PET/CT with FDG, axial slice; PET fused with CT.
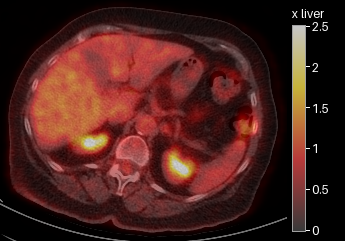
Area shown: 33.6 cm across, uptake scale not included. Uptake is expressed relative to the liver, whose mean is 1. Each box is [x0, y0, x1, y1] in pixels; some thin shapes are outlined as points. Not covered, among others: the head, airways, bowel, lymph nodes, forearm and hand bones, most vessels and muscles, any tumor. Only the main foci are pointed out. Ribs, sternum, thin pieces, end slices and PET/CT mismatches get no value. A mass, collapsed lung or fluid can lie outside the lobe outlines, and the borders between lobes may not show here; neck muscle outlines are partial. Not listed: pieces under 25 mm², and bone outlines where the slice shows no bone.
Abdomen.
Left adrenal gland: [160, 123, 171, 136]. Left kidney [161, 151, 191, 183]: mean uptake 1.8 times the liver's. The right kidney is at [74, 134, 108, 154], mean uptake 2.1 times the liver's. The liver is at [30, 34, 192, 150], here 1.0 times the whole liver's mean. The spleen is at [188, 141, 245, 193], mean uptake 0.7 times the liver's. Stomach [170, 57, 203, 100]: mean uptake 0.5 times the liver's. Aorta, [135, 115, 155, 134], mean uptake 0.9 times the liver's. Inferior vena cava, [108, 106, 132, 123], mean uptake 0.9 times the liver's. Portal and splenic vein: [187, 141, 204, 150] and [106, 85, 117, 95]. Left deep back muscles [126, 184, 177, 215]: mean uptake 0.4 times the liver's. Right deep back muscles [60, 174, 114, 200]: mean uptake 0.4 times the liver's. The vertebrae (parts of two levels) are at [116, 136, 147, 165] and [109, 165, 117, 171] and outline 116,170 123,176 134,176 136,179 134,181 128,181 123,186 121,194 116,193 119,185 118,179 109,174 110,171 and [135, 172, 139, 179]. Right ribs at [76, 36, 81, 42] and [48, 56, 55, 65] and [32, 79, 37, 90] and [25, 118, 30, 134] and [49, 161, 62, 171] and [85, 164, 98, 168]. Left ribs: [251, 93, 255, 105] and [253, 122, 256, 133] and [237, 160, 248, 173] and [151, 183, 165, 192] and [186, 194, 205, 201].
On PET there is increased uptake at [172, 158, 188, 174], in or next to the left kidney (peak above 2.5 times the liver's mean, the top of the scale). On PET there is increased uptake at [84, 138, 102, 147], in or next to the right kidney (peak above 2.5 times the liver's mean, the top of the scale).